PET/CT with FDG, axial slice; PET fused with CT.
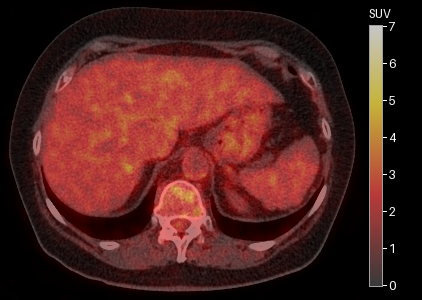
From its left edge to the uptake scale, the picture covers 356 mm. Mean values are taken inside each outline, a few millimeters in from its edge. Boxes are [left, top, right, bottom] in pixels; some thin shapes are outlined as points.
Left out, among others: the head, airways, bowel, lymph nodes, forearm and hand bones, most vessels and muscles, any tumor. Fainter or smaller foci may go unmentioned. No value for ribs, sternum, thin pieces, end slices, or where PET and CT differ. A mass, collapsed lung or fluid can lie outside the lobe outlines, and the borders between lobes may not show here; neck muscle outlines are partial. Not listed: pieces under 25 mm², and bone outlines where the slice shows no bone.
Level of the lung bases and upper abdomen.
[{"structure": "left adrenal gland", "location": "[222, 165, 235, 176]"}, {"structure": "left kidney", "location": "[224, 188, 249, 211]"}, {"structure": "liver", "location": "[41, 52, 281, 215]", "uptake": "SUVmean about 2.5"}, {"structure": "left lower lobe", "location": "outline 319,189 304,215 274,238 247,239 228,235 216,221 215,212 241,223 286,219 304,208", "uptake": "SUVmean about 0.5, well below the liver"}, {"structure": "right lower lobe", "location": "outline 45,185 62,205 79,216 102,220 129,216 144,204 151,189 155,188 149,218 137,233 124,238 98,238 68,221 51,201", "uptake": "SUVmean about 0.6, well below the liver"}, {"structure": "spleen", "location": "[239, 136, 318, 208]", "uptake": "SUVmean about 2.3, similar to the liver"}, {"structure": "stomach", "location": "[205, 100, 272, 162]", "uptake": "SUVmean about 2.6, similar to the liver"}, {"structure": "aorta", "location": "[182, 152, 207, 179]", "uptake": "SUVmean about 2.0, below the liver"}, {"structure": "inferior vena cava", "location": "[142, 145, 161, 159]"}, {"structure": "left deep back muscles", "location": "[188, 237, 250, 267]", "uptake": "SUVmean about 1.1"}, {"structure": "right deep back muscles", "location": "[111, 237, 175, 267]", "uptake": "SUVmean about 1.1"}, {"structure": "vertebrae (parts of two levels)", "location": "[155, 180, 204, 242] and [164, 234, 195, 261]", "uptake": "SUVmean about 2.9"}, {"structure": "right ribs", "location": "[56, 73, 70, 90] and [33, 131, 40, 153] and [45, 197, 64, 222] and [99, 242, 117, 248]"}, {"structure": "left ribs", "location": "[301, 72, 315, 87] and [322, 119, 329, 136] and [310, 185, 326, 213] and [203, 216, 210, 227] and [250, 240, 274, 248]"}]